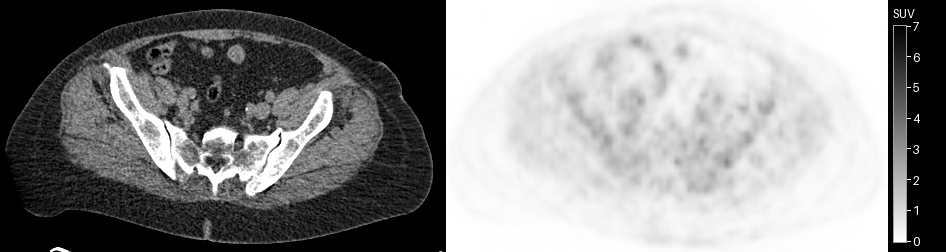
18F-FDG PET/CT, axial slice; left: CT; right: PET, darker meaning more uptake.
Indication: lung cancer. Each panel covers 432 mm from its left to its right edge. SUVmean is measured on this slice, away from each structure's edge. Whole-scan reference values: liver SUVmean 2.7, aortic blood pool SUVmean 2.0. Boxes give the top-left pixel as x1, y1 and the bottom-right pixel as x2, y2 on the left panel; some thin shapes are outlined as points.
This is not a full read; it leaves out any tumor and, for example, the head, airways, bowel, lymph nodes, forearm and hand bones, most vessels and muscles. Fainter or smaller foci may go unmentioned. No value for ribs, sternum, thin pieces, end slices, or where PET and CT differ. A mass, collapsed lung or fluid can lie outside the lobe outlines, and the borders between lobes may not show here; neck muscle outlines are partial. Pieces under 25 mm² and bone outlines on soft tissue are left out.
Pelvic level.
| Structure | Location | Uptake |
|---|---|---|
| left iliac artery | x1=266 y1=91 x2=274 y2=101 | - |
| right iliac artery | x1=181 y1=88 x2=194 y2=98 | - |
| left iliac vein | x1=254 y1=102 x2=270 y2=118 | - |
| right iliac vein | x1=177 y1=96 x2=188 y2=108 | - |
| left paraspinal muscles | x1=221 y1=182 x2=242 y2=202 | mean SUV 0.9 |
| right paraspinal muscles | x1=186 y1=177 x2=210 y2=199 | mean SUV 0.8 |
| left gluteus maximus | x1=261 y1=166 x2=354 y2=205 | mean SUV 0.8 |
| right gluteus maximus | outline 67,137 106,146 163,174 170,180 174,195 157,195 80,164 67,153 64,144 | mean SUV 0.9 |
| left gluteus medius | x1=291 y1=99 x2=377 y2=173 | mean SUV 0.9 |
| right gluteus medius | x1=63 y1=76 x2=145 y2=155 | mean SUV 0.9 |
| left gluteus minimus | x1=329 y1=94 x2=354 y2=132 | mean SUV 0.8 |
| right gluteus minimus | outline 95,69 105,73 111,93 130,122 130,127 121,124 109,112 92,75 | mean SUV 0.9 |
| left iliopsoas muscle | x1=272 y1=76 x2=339 y2=128 | mean SUV 1.0 |
| right iliopsoas muscle | x1=112 y1=56 x2=174 y2=113 | mean SUV 0.9 |
| left iliac bone | outline 324,91 331,94 331,115 327,124 302,146 276,181 249,195 246,185 263,172 269,154 280,144 281,133 296,129 | mean SUV 1.8 |
| right iliac bone | outline 104,65 122,69 137,101 163,123 174,162 174,178 158,167 137,129 121,110 111,90 111,73 | mean SUV 1.8 |
| sacrum | x1=167 y1=125 x2=277 y2=193 | mean SUV 1.5 |